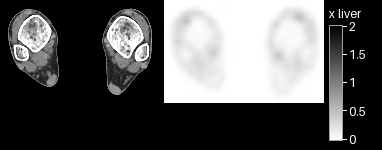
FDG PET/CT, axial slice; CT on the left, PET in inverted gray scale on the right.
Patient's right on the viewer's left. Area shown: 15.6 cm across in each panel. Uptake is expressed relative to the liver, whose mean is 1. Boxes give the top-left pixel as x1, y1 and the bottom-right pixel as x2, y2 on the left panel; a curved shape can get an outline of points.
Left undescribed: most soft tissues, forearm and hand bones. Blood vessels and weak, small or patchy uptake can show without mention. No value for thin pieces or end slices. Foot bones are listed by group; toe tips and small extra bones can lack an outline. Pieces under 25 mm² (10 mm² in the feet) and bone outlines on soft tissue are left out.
Lower legs.
Left fibula: x1=135 y1=43 x2=149 y2=61. Right fibula at x1=14 y1=43 x2=28 y2=61. Left tibia x1=106 y1=16 x2=143 y2=59: about 0.1 x liver. The right tibia is at x1=18 y1=14 x2=50 y2=52, about 0.1 x liver.